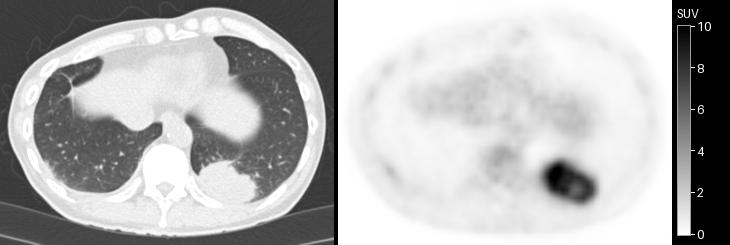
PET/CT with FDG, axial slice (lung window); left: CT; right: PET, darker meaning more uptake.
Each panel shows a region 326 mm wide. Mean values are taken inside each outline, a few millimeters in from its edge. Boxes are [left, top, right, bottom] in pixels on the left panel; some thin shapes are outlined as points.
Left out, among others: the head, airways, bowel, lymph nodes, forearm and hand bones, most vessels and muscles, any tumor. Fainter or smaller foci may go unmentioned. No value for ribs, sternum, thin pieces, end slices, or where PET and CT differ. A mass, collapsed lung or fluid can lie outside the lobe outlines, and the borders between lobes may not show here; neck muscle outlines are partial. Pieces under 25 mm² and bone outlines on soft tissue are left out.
Level of the lung bases and upper abdomen.
Structures:
- Liver: [72, 69, 252, 129]; SUVmean about 1.9
- Left lower lobe: [186, 70, 308, 198]; SUVmean about 0.5
- Right lower lobe: [33, 72, 162, 192]; SUVmean about 0.5
- Right middle lobe: [55, 56, 102, 75]
- Left upper lobe: [213, 36, 291, 75]; SUVmean about 0.3
- Myocardium: [187, 61, 198, 75]
- Right ventricle: [149, 58, 180, 80]
- Aorta: [167, 123, 191, 146]; SUVmean about 1.7
- Inferior vena cava: [119, 106, 154, 129]; SUVmean about 1.9
- Left deep back muscles: [169, 203, 223, 225]; SUVmean about 0.9
- Right deep back muscles: [106, 203, 158, 222]; SUVmean about 0.7
- Vertebrae (parts of two levels): [144, 144, 188, 199] and [159, 201, 169, 226]
- Right ribs: [76, 49, 89, 60] and [41, 58, 58, 75] and [26, 86, 37, 103] and [24, 118, 31, 139] and [27, 149, 38, 171] and [107, 178, 140, 200] and [47, 180, 72, 200]
- Left ribs: [286, 55, 299, 69] and [300, 83, 308, 99] and [309, 115, 315, 132] and [298, 147, 308, 169] and outline 190,177 204,195 222,204 222,206 209,206 195,198 187,187 and [258, 184, 285, 208]
Increased uptake in the left lung field, in or next to the left lower lobe covers [201, 159, 259, 204] (peak over SUV 10, where the scale ends).